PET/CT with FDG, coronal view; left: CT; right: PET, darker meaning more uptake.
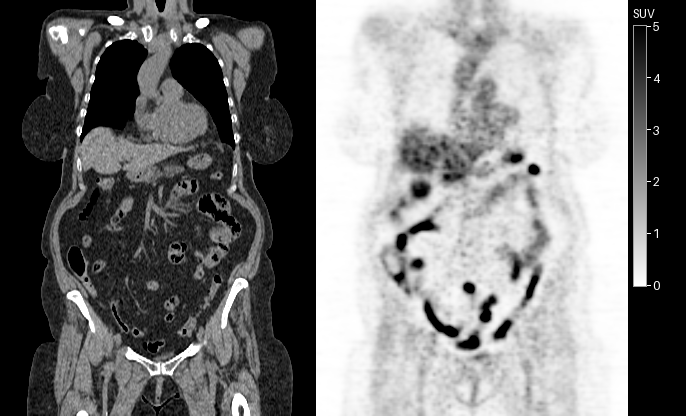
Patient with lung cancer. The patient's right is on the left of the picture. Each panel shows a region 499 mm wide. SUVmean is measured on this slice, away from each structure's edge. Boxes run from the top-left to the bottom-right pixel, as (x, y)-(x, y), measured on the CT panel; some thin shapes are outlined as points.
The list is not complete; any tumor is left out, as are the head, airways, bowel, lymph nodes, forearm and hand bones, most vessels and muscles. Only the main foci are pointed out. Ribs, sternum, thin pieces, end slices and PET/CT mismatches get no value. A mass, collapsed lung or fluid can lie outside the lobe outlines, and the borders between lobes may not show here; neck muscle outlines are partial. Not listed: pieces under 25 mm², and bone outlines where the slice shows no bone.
The plane lies in the front part of the trunk.
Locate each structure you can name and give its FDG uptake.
The urinary bladder is at (155, 350)-(173, 361), peak SUV 3.3 in this picture. Liver (80, 126)-(187, 173): SUVmean 3.1. Right middle lobe (80, 86)-(138, 138): SUVmean 0.4, well below the liver. Left upper lobe (171, 43)-(234, 147): SUVmean 0.6, well below the liver. Right upper lobe, (92, 39)-(145, 91), SUVmean 0.5, well below the liver. Pancreas (144, 165)-(184, 183): SUVmean 2.0, below the liver. Stomach (188, 152)-(211, 170) and (127, 165)-(156, 181): SUVmean 3.6; within 1 cm of its outline or inside it: peak above SUV 5, the top of the scale. The left thyroid lobe is at (160, 0)-(174, 18), SUVmean 1.6, below the liver. Right thyroid lobe: (146, 0)-(159, 18). The myocardium is at (174, 101)-(207, 138), SUVmean 1.8, below the liver. Right atrium, (132, 94)-(151, 136), SUVmean 1.8, below the liver. Left ventricle, (183, 107)-(203, 132), SUVmean 1.9, below the liver. Right ventricle (151, 92)-(192, 143): SUVmean 2.2, below the liver. The aorta is at (136, 47)-(170, 100), SUVmean 2.3, below the liver. Left external iliac or femoral artery: (199, 326)-(203, 331). Right external iliac or femoral artery: (115, 334)-(119, 338). The left external iliac or femoral vein is at (196, 330)-(201, 340). The right external iliac or femoral vein is at (115, 335)-(121, 346). The portal and splenic vein is at (124, 157)-(128, 158). The pulmonary artery is at (160, 77)-(182, 93), SUVmean 2.4, below the liver. Left gluteus medius, (242, 296)-(249, 325), SUVmean 1.0. Left gluteus minimus, (230, 296)-(241, 331), SUVmean 0.8. Right gluteus minimus: (73, 305)-(81, 327). Left iliopsoas (204, 289)-(231, 364): SUVmean 1.2. Right iliopsoas (88, 309)-(112, 364): SUVmean 1.1. The left pubic bone is at outline (204, 339) (206, 341) (205, 344) (192, 355) (183, 357) (174, 367) (171, 374) (162, 374) (161, 364) (180, 354) (191, 343) (198, 345), SUVmean 1.3. Left ilium, outline (236, 277) (246, 279) (246, 286) (238, 289) (234, 294) (234, 299) (229, 305) (226, 323) (221, 329) (222, 313) (229, 301) (230, 289), SUVmean 1.0. Right pubic bone, outline (127, 347) (150, 362) (158, 364) (158, 374) (152, 374) (151, 376) (143, 364) (135, 359) (126, 357) (124, 352), SUVmean 1.4. The right ilium is at outline (74, 289) (78, 290) (87, 309) (93, 324) (93, 333) (90, 329) (89, 320) (82, 314) (79, 305) (66, 295) (69, 290), SUVmean 1.1. The left clavicle is at (196, 19)-(207, 27) and (171, 30)-(175, 40). Right clavicle (142, 26)-(151, 40) and (108, 17)-(121, 25): SUVmean 1.3. The left femur is at (232, 394)-(249, 415), SUVmean 0.7. Right femur at (76, 410)-(87, 415). The right humerus is at (49, 26)-(67, 42), SUVmean 1.2. Right scapula at (80, 30)-(82, 33). Right ribs at (119, 32)-(134, 38) and (105, 41)-(111, 46) and (94, 56)-(98, 63) and (90, 75)-(93, 83) and (84, 94)-(89, 100) and (80, 109)-(85, 115) and (77, 126)-(81, 136) and (77, 157)-(79, 168). The left ribs are at (187, 34)-(194, 42) and (196, 39)-(198, 42) and (207, 45)-(212, 50) and (218, 60)-(222, 66) and (223, 77)-(228, 85) and (228, 97)-(231, 106) and (232, 114)-(235, 121) and (235, 133)-(238, 141) and (232, 163)-(236, 173) and (232, 186)-(235, 188).
There is increased uptake outside the named organs at (108, 302)-(141, 336), (93, 219)-(117, 233) and (210, 275)-(221, 297) (highest among them: peak above SUV 5, the top of the scale). Uptake is also increased at (143, 335)-(162, 348), (164, 296)-(178, 321) and (179, 320)-(193, 336) (highest among them: peak above SUV 5, the top of the scale).